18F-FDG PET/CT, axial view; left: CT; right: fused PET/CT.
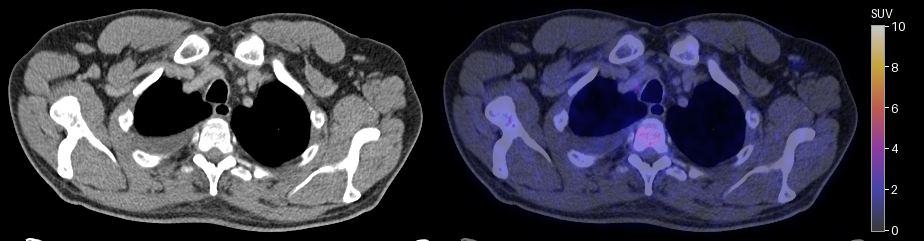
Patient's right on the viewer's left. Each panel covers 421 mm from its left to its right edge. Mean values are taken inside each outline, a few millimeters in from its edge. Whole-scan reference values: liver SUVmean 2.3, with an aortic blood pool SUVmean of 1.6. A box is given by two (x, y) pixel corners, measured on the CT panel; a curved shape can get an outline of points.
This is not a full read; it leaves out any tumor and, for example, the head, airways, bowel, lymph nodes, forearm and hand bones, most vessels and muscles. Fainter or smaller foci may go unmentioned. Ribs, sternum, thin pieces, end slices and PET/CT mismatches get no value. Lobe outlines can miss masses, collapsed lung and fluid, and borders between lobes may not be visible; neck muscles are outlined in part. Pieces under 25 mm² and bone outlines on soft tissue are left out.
Lower neck and top of the chest.
| Structure | Location | Uptake |
|---|---|---|
| upper lobe of the left lung | (232, 82)-(308, 165) | mean SUV 0.6, well below the liver |
| upper lobe of the right lung | (135, 79)-(210, 135) | mean SUV 0.8, well below the liver |
| left paraspinal muscles | (220, 174)-(251, 196) | mean SUV 0.9 |
| right paraspinal muscles | (171, 169)-(208, 193) | mean SUV 0.8 |
| left clavicle | (236, 37)-(263, 64) | mean SUV 1.5 |
| right clavicle | (173, 36)-(206, 63) | mean SUV 1.4 |
| left scapula | outline (365, 127) (378, 129) (379, 135) (375, 140) (365, 142) (359, 150) (358, 165) (352, 177) (352, 184) (359, 192) (356, 199) (343, 200) (347, 186) (344, 170) (337, 169) (331, 174) (321, 171) (304, 183) (320, 168) (334, 166) (341, 160) (354, 135) | mean SUV 1.2 |
| right scapula | outline (64, 96) (77, 99) (86, 125) (112, 154) (117, 165) (104, 151) (81, 140) (70, 154) (72, 176) (64, 177) (58, 172) (57, 150) (68, 132) (51, 117) (50, 109) | mean SUV 1.6 |
| vertebrae (parts of three levels) | (208, 119)-(225, 125) and (198, 128)-(231, 151) and outline (195, 155) (197, 159) (205, 160) (214, 166) (234, 162) (217, 177) (214, 186) (216, 193) (213, 195) (209, 177) (194, 161) and (197, 155)-(204, 159) and (222, 157)-(234, 164) and (232, 168)-(250, 179) | mean SUV 2.6 |
| right ribs | (134, 69)-(161, 94) and (120, 111)-(131, 130) and (134, 151)-(159, 165) | - |
| left ribs | outline (274, 62) (281, 63) (288, 78) (297, 83) (302, 89) (302, 94) (297, 93) (293, 88) (278, 79) and (311, 112)-(322, 127) and (300, 146)-(316, 165) and (254, 169)-(264, 176) | - |